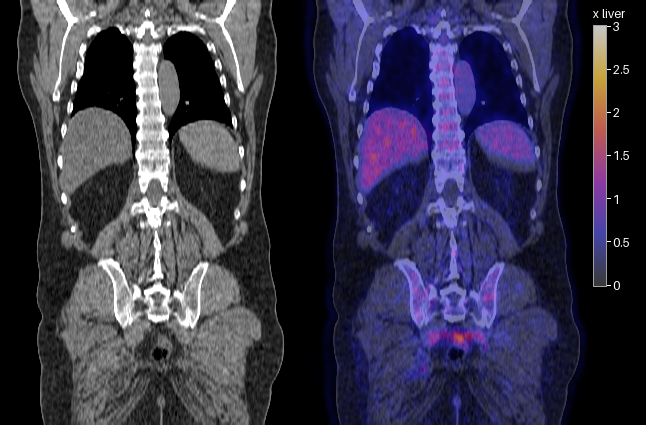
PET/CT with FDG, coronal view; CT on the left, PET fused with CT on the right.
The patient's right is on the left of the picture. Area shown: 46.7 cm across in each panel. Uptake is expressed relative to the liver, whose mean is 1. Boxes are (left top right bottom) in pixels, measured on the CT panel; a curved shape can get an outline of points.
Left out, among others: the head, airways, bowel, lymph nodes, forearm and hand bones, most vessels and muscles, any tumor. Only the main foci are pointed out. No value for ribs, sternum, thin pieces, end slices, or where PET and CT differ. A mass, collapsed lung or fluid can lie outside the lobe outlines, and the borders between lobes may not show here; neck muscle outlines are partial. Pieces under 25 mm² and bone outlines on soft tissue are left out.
The plane lies in the back part of the trunk.
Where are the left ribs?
At (167 25 204 33) and (157 44 160 52) and (208 44 215 52) and (215 59 221 68) and (220 75 225 86) and (225 94 229 105) and (232 116 236 127) and (238 147 243 155) and (241 181 244 190).
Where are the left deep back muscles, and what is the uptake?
At (161 216 201 283) and (151 0 171 27); mean uptake 0.4 times the liver's.
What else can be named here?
Left gluteus maximus: (175 309 259 424); mean uptake 0.3 times the liver's
Left ilium: (182 262 207 327); mean uptake 0.8 times the liver's
Right scapula: outline 56,0 65,0 72,16 89,16 90,12 95,12 95,15 91,15 86,21 76,21 75,24 72,24 66,34 61,56 58,99 54,99 53,94 59,77 59,62 63,37 67,30 67,22; mean uptake 0.5 times the liver's
Vertebrae (parts of 16 levels): (145 9 149 18) and (141 22 153 30) and (128 25 144 36) and (151 25 168 36) and (136 44 157 61) and (136 62 156 77) and (136 75 157 90) and (136 91 158 105) and (139 103 163 118) and (138 122 166 136) and (138 137 168 155) and (137 156 168 177) and (139 175 149 193) and (160 175 167 190) and outline 143,197 145,197 147,205 151,206 152,209 156,209 157,206 158,209 163,208 161,205 162,197 166,197 169,203 172,200 178,200 177,211 174,208 166,208 159,216 160,224 156,224 155,227 153,224 151,227 148,224 146,211 131,211 134,203 140,203 and (140 222 144 227) and (153 231 160 249) and (154 250 160 268) and (153 269 162 277); mean uptake 0.8 times the liver's
Right upper lobe: (91 28 125 46)
Right gluteus medius: (65 266 112 321); mean uptake 0.3 times the liver's
Liver: (59 109 131 193); here 1.1 times the whole liver's mean
Left scapula: outline 227,0 236,0 230,9 229,15 226,16 224,27 226,33 229,34 235,53 243,90 239,90 236,62 227,37 223,33 222,25 218,24 217,21 205,21 204,18 200,18 200,16 207,16 208,19 217,19 218,16 222,15
Spleen: (178 122 239 171); mean uptake 0.8 times the liver's
Sacrum: (129 281 188 327); mean uptake 0.6 times the liver's
Right ribs: (118 22 129 33) and (87 25 98 36) and (134 41 138 49) and (79 44 85 55) and (76 62 82 77) and (71 81 76 93) and (67 103 72 111) and (62 125 65 136) and (58 156 61 168) and (62 194 65 202) and (71 225 74 230)
Left upper lobe: outline 200,41 201,41 201,43 202,44 204,44 204,46 205,47 205,49 206,50 206,52 207,53 208,53 208,55 209,56 210,56 210,58 211,59 211,61 212,62 212,68 213,69 214,69 214,71 215,72 215,74 216,75 216,77 217,78 218,78 218,80 216,80 216,78 215,77 213,77 213,75 212,74 211,74 211,72 210,71 210,69 209,68 209,66 208,65 208,62 207,61 207,59 206,58 205,58 205,47 204,46 202,46 202,44 201,43 200,43 and (178 31 197 40)
Left gluteus medius: (202 266 239 311); mean uptake 0.3 times the liver's
Right gluteus maximus: (62 322 141 424); mean uptake 0.3 times the liver's
Left lower lobe: (164 34 231 140); mean uptake 0.3 times the liver's
Right deep back muscles: (119 228 152 277) and (123 0 144 24); mean uptake 0.4 times the liver's
Right ilium: (98 259 130 324); mean uptake 0.8 times the liver's
Aorta: (158 59 179 115); mean uptake 0.7 times the liver's
Right lower lobe: (72 41 135 146); mean uptake 0.3 times the liver's